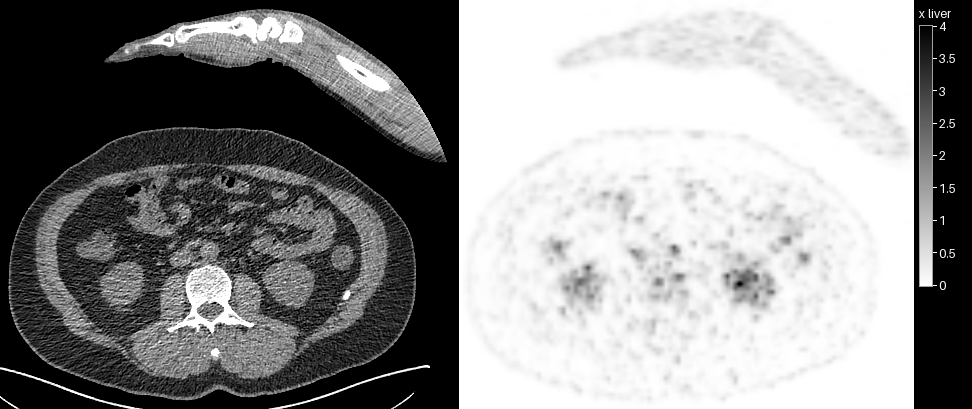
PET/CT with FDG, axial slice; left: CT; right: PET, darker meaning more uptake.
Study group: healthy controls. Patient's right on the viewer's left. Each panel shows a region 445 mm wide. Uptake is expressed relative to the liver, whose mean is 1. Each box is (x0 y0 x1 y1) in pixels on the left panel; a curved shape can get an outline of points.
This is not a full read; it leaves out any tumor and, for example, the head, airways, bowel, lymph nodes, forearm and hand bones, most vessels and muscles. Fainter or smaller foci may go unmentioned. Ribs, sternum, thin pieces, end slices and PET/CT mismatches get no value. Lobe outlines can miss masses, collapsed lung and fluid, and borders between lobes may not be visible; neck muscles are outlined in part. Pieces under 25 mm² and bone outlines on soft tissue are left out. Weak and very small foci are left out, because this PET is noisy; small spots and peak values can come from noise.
Abdominal level.
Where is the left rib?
At (343 292 349 299).
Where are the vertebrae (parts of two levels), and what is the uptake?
Outline 206,266 220,267 226,273 229,308 251,326 243,323 229,325 218,320 212,331 203,322 169,331 169,327 188,317 192,309 186,291 190,272 and (212 349 219 356); mean uptake 0.9 times the liver's.
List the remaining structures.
Right psoas: (161 277 183 317); mean uptake 0.2 times the liver's
Left deep back muscles: (220 326 289 374); mean uptake 0.1 times the liver's
Right deep back muscles: (138 332 209 376); mean uptake 0.2 times the liver's
Right kidney: (99 262 143 305); mean uptake 1.3 times the liver's
Inferior vena cava: (170 251 192 267); mean uptake 1.0 times the liver's
Left kidney: (264 262 315 307); mean uptake 1.6 times the liver's
Left psoas: (233 275 259 312); mean uptake 0.2 times the liver's
Aorta: (199 242 218 261); mean uptake 0.9 times the liver's
On PET there is increased uptake at (275 270 298 289), in or next to the left kidney (peak above 4 times the liver's mean, the top of the scale). Increased uptake in or close to the right kidney lies at (118 279 125 284); peak uptake 2.3 times the liver's mean.